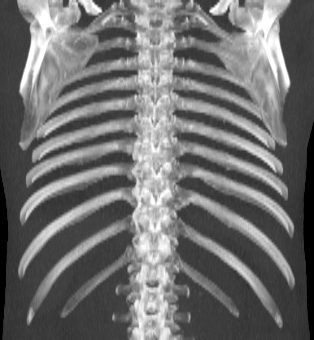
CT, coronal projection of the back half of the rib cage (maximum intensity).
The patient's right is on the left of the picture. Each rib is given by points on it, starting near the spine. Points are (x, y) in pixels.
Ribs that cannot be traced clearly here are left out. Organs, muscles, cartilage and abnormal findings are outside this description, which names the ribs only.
Right rib 1: (125, 10) (105, 15)
Right rib 2: (126, 24) (105, 26) (85, 30)
Right rib 3: (125, 42) (105, 45)
Right rib 4: (126, 63) (105, 66) (84, 72)
Right rib 5: (126, 83) (105, 85) (84, 91)
Right rib 6: (126, 102) (105, 105) (84, 111)
Right rib 7: (126, 124) (105, 128) (84, 134)
Right rib 8: (125, 144) (105, 147) (84, 155)
Right rib 9: (125, 168) (105, 171) (84, 179)
Right rib 10: (125, 193) (104, 199) (83, 210)
Right rib 11: (125, 223) (103, 234) (82, 248)
Right rib 12: (124, 258) (103, 274) (81, 291)
Left rib 1: (184, 11) (205, 16)
Left rib 2: (184, 25) (204, 27) (225, 35)
Left rib 3: (184, 42) (205, 46)
Left rib 4: (184, 65) (205, 68) (226, 75)
Left rib 5: (184, 84) (205, 88) (226, 95)
Left rib 6: (184, 103) (205, 107) (226, 115)
Left rib 7: (184, 124) (205, 130) (225, 138)
Left rib 8: (184, 145) (205, 152) (225, 160)
Left rib 9: (184, 169) (205, 175) (225, 185)
Left rib 10: (184, 196) (204, 202) (225, 215)
Left rib 11: (183, 229) (203, 240) (224, 253)
Left rib 12: (182, 265) (202, 280) (223, 297)